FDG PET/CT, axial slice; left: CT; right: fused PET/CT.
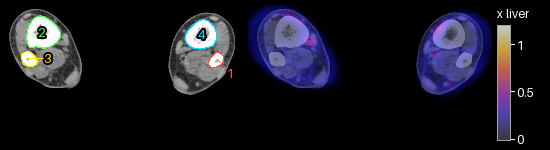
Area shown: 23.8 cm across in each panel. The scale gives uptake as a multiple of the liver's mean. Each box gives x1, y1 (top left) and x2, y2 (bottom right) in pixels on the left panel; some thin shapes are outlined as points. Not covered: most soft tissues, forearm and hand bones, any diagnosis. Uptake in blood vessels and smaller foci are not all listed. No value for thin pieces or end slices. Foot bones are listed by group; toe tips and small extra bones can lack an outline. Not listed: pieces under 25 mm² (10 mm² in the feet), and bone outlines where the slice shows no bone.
The slice passes through the lower legs.
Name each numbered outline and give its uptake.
1: left fibula
2: right tibia, mean uptake 0.1 times the liver's
3: right fibula
4: left tibia, mean uptake 0.1 times the liver's